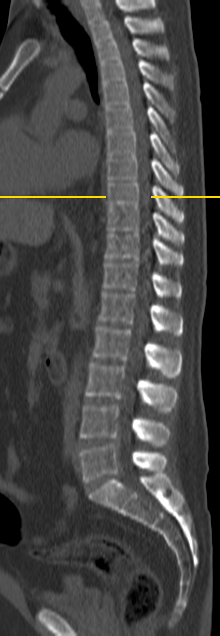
The yellow line on this side view shows where the following axial slice lies.
The line crosses the T9 vertebral body.
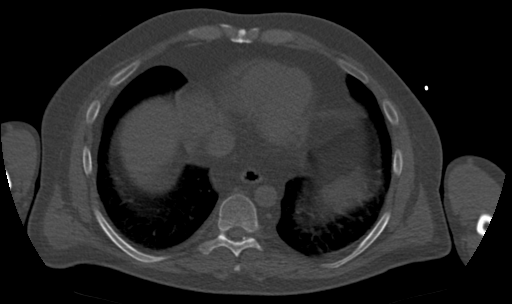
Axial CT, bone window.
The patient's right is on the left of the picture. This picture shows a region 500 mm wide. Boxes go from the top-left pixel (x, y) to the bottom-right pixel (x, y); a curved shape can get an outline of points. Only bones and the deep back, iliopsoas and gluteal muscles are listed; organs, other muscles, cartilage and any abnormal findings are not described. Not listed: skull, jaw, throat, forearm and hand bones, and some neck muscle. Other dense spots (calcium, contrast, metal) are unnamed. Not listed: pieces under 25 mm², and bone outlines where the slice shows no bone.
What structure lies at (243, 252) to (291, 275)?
Left paraspinal muscles.
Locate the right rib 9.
Outline (95, 210) (137, 252) (170, 257) (141, 261) (127, 254) (104, 231).
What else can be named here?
Left humerus: (476, 212) to (491, 234)
Left rib 8: (394, 150) to (400, 175)
Right paraspinal muscles: (181, 249) to (231, 274)
Right rib 7: (86, 101) to (99, 123)
Right rib 6: (109, 62) to (137, 84)
Left rib 6: (348, 67) to (368, 83)
Right rib 8: (83, 147) to (91, 175)
T9: (198, 195) to (262, 255)
Sternum: (231, 29) to (251, 42)
Left rib 9: outline (386, 213) (387, 223) (367, 248) (339, 266) (323, 266) (351, 255)
Left rib 7: (383, 101) to (397, 124)